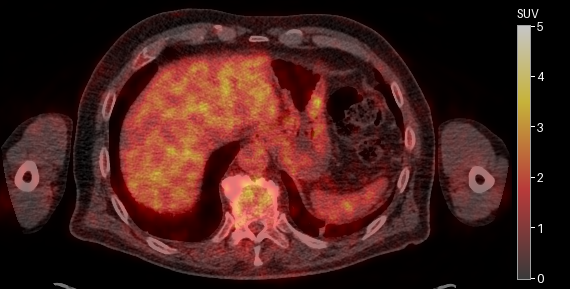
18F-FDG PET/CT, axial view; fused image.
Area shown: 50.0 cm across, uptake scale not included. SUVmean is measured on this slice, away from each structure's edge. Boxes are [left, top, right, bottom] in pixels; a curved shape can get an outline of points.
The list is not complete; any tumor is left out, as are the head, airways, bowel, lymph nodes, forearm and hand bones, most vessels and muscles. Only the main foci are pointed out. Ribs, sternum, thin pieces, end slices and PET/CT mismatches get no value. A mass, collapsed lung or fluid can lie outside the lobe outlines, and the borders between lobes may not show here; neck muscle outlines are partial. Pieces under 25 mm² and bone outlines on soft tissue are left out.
Level of the lung bases and upper abdomen.
The liver is at [118, 55, 279, 211], SUVmean about 2.2. Left lower lobe: outline 283,173 290,178 302,208 324,226 342,226 364,220 390,202 370,222 350,234 324,236 318,232 315,236 304,231 292,217 and [378, 81, 402, 125]. Right lower lobe, outline 149,64 153,64 154,69 123,110 116,135 117,171 125,191 138,206 160,217 180,217 194,212 206,194 206,173 212,158 220,150 237,144 236,154 217,181 219,222 207,236 197,240 166,239 141,228 112,186 109,151 112,110 127,81, SUVmean about 0.6. Left upper lobe: [377, 73, 382, 80]. The spleen is at [311, 178, 387, 220], SUVmean about 1.7. The stomach is at [266, 56, 331, 180], SUVmean about 1.4. The aorta is at [237, 143, 268, 172], SUVmean about 1.8. Inferior vena cava: [211, 129, 230, 145]. The left deep back muscles are at [263, 243, 314, 263], SUVmean about 0.7. The right deep back muscles are at [194, 243, 253, 263], SUVmean about 1.0. Left humerus, [469, 166, 493, 192], SUVmean about 0.6. Right humerus, [15, 160, 38, 191], SUVmean about 0.8. Sternum at [250, 36, 265, 41]. The vertebrae (parts of two levels) are at [223, 176, 288, 248] and [254, 247, 260, 265], SUVmean about 2.2. Right ribs at [135, 50, 148, 65] and [103, 92, 114, 117] and [100, 147, 108, 175] and [112, 195, 126, 222] and [211, 213, 233, 242] and [146, 237, 174, 252]. Left ribs at [391, 81, 402, 106] and [405, 127, 414, 148] and [398, 167, 408, 191] and outline 281,214 296,232 323,241 327,243 327,246 323,248 311,246 296,237 291,231 283,231 278,223 and [363, 217, 387, 239].